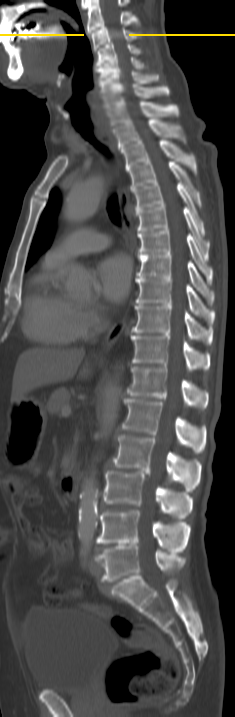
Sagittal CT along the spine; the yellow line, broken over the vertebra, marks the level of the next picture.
Level: C3.
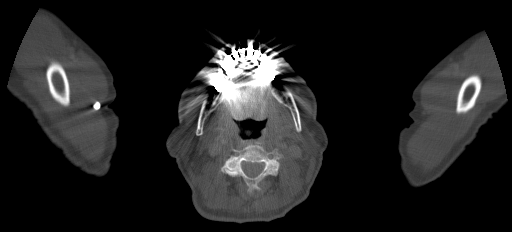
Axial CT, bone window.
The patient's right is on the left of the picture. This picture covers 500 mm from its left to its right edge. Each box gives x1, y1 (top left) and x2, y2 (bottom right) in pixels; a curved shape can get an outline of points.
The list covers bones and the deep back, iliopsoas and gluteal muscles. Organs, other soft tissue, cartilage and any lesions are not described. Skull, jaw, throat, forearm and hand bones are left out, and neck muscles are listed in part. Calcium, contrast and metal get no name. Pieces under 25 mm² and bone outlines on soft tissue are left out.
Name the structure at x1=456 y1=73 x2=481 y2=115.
Left humerus.
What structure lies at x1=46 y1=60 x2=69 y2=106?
Right humerus.
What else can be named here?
C3 vertebra: x1=221 y1=145 x2=282 y2=191